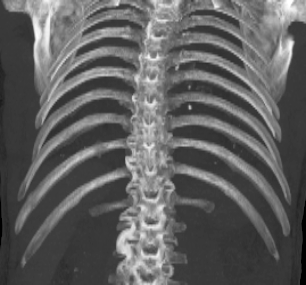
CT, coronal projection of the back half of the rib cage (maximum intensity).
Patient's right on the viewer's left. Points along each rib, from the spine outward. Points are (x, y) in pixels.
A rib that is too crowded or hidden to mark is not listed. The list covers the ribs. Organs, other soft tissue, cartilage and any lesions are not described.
Right 1st rib: (116, 5)
Right 3rd rib: (138, 4) (96, 7)
Right 4th rib: (135, 17) (115, 14) (92, 21)
Right 5th rib: (130, 33) (109, 31) (87, 39)
Right 6th rib: (125, 53) (105, 51) (82, 59)
Right 7th rib: (122, 72) (101, 71) (80, 78)
Right 8th rib: (121, 96) (100, 93) (79, 102)
Right 9th rib: (120, 119) (99, 119) (78, 128)
Right 10th rib: (120, 143) (99, 148) (79, 157)
Right 11th rib: (122, 172) (101, 180) (81, 192)
Right 12th rib: (123, 203) (102, 209)
Left 3rd rib: (196, 5) (235, 15)
Left 4th rib: (192, 21) (213, 21) (231, 28)
Left 5th rib: (187, 38) (208, 38) (227, 45)
Left 6th rib: (183, 56) (203, 57) (223, 63)
Left 7th rib: (180, 75) (201, 74) (221, 82)
Left 8th rib: (179, 99) (200, 97) (220, 103)
Left 9th rib: (178, 121) (199, 120) (220, 126)
Left 10th rib: (178, 141) (199, 145) (220, 152)
Left 11th rib: (179, 168) (201, 175) (222, 184)
Left 12th rib: (181, 200) (202, 203)